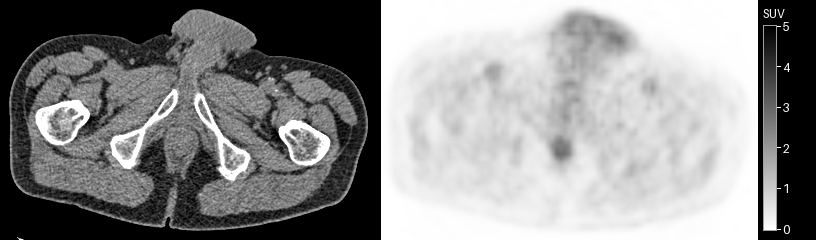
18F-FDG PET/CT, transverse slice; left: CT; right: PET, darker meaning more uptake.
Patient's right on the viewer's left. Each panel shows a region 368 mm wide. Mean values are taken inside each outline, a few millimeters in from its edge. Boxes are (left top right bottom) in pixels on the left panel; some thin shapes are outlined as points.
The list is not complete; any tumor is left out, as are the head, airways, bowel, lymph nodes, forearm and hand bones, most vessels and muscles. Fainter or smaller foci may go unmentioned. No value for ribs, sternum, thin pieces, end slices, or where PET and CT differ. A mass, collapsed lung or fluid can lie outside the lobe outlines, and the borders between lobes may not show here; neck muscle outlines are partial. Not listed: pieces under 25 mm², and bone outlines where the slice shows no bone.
Pelvic level.
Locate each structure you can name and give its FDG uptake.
[{"structure": "left gluteus maximus", "location": "(201 171 320 215)", "uptake": "mean SUV 0.7"}, {"structure": "right gluteus maximus", "location": "(32 145 151 204)", "uptake": "mean SUV 0.6"}, {"structure": "left iliopsoas muscle", "location": "(280 99 302 119)", "uptake": "mean SUV 0.8"}, {"structure": "right iliopsoas muscle", "location": "(73 80 99 102)", "uptake": "mean SUV 1.0"}, {"structure": "left ischiopubic ramus and ischium", "location": "outline 195,92 202,94 212,121 222,136 249,156 248,164 234,179 226,178 218,168 221,163 217,148 193,104", "uptake": "mean SUV 0.9"}, {"structure": "right ischiopubic ramus and ischium", "location": "outline 172,89 177,91 176,104 156,124 146,129 136,164 124,167 113,156 110,145 113,137 142,128", "uptake": "mean SUV 0.9"}, {"structure": "left femur", "location": "(279 120 329 164)", "uptake": "mean SUV 0.7"}, {"structure": "right femur", "location": "(36 100 89 144)", "uptake": "mean SUV 0.7"}]